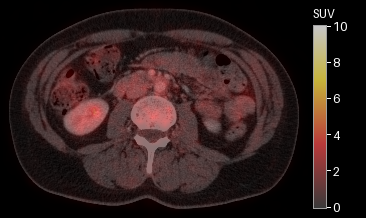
18F-FDG PET/CT, transverse slice; PET fused with CT.
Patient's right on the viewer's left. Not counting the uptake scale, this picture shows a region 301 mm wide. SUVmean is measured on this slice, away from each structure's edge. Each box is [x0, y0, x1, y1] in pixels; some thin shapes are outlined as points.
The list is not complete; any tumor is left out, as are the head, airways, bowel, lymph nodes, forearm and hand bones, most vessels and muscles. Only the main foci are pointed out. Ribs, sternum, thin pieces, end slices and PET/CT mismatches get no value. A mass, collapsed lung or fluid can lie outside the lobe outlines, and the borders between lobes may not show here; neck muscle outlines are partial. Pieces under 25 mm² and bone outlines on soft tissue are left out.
Abdominal level.
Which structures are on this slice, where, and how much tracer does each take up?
On this slice:
- Left kidney: [205, 120, 219, 131]
- Right kidney: [63, 98, 108, 134]; SUVmean 2.5
- Aorta: [154, 81, 165, 93]
- Inferior vena cava: [126, 84, 145, 97]
- Left deep back muscles: [156, 149, 215, 190]; SUVmean 0.6
- Right deep back muscles: [86, 146, 145, 185]; SUVmean 0.6
- Left psoas: [177, 104, 196, 140]; SUVmean 0.8
- Right psoas: [106, 101, 128, 136]; SUVmean 0.7
- Vertebra: [131, 95, 176, 129] and outline 136,137 144,138 151,144 160,138 167,138 165,145 157,146 153,152 150,173 146,171 148,150 144,145 137,143; SUVmean 2.1